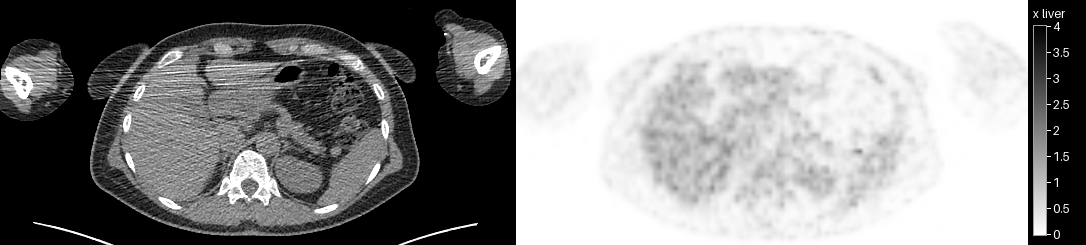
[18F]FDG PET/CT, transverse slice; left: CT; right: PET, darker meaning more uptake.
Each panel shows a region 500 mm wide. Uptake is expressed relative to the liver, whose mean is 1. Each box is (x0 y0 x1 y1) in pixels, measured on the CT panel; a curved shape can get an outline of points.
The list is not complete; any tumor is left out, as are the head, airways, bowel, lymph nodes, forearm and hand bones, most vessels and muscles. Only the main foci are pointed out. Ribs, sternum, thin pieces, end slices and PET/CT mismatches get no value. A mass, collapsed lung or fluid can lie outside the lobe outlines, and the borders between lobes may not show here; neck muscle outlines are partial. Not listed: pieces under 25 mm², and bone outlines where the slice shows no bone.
Abdominal level.
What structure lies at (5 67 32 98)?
Right humerus, about 0.3 x liver.
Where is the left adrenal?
At (284 142 295 152).
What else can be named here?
Spleen: (318 128 381 205); about 0.8 x liver
Right paraspinal muscles: (191 198 245 222); about 0.2 x liver
Aorta: (256 133 278 156); about 0.7 x liver
Left kidney: (276 157 321 192); about 1.0 x liver
Pancreas: outline 267,105 284,108 293,122 303,126 308,136 326,148 323,155 315,155 287,135 279,127 278,111 274,107 262,109; about 0.7 x liver
Vertebra: (229 151 270 205); about 0.9 x liver
Portal or splenic vein: (213 120 235 129) and (279 130 287 136)
Right ribs: (158 52 180 67) and (134 86 143 100) and (123 115 130 131) and (126 154 134 171) and (218 177 230 194) and (160 198 180 208)
Stomach with its contents: (242 60 307 110); about 0.4 x liver
Left humerus: (474 45 500 74); about 0.3 x liver
IVC: (219 131 243 152); about 0.9 x liver
Liver: (129 53 280 199); here 1.0 times the whole liver's mean
Left paraspinal muscles: (254 200 308 224); about 0.1 x liver
Right adrenal: (219 153 228 170)
Left ribs: (354 60 362 70) and (374 84 384 99) and (381 121 388 137) and (366 164 379 184) and (269 180 279 195) and (315 205 336 213)